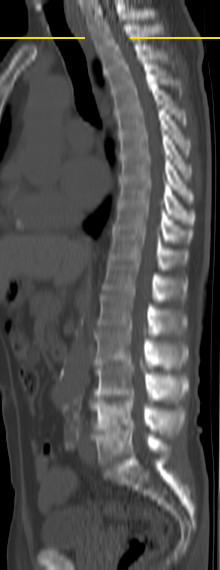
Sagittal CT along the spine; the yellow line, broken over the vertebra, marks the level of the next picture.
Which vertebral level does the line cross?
The slice is at T2.
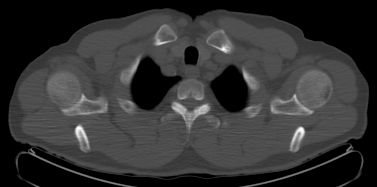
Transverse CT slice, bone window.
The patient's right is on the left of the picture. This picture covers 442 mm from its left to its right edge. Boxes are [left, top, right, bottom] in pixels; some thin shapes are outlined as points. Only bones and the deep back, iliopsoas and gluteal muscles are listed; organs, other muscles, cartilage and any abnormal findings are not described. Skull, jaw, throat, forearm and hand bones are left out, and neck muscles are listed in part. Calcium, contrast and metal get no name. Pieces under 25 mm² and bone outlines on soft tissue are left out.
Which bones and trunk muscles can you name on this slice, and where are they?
The T2 vertebra is at [178, 80, 203, 99] and outline 174,103 189,112 197,108 204,109 207,107 208,109 205,113 199,114 188,129 183,117 172,108. The part of T3 is at [208, 116, 219, 126] and [161, 114, 171, 120] and [199, 105, 206, 108]. The left 1st rib is at [243, 69, 258, 90]. Left 2nd rib at [244, 105, 259, 117]. Right 1st rib: [120, 57, 139, 84]. The right 2nd rib is at [121, 100, 135, 113]. Left clavicle at [207, 30, 235, 52]. The right clavicle is at [153, 25, 176, 45]. Left humerus: [296, 70, 331, 111]. Right humerus: [47, 71, 82, 107]. The left scapula is at [269, 94, 313, 116] and [290, 125, 305, 151]. Right scapula at [60, 94, 107, 117] and [74, 122, 89, 150]. The left deep back muscles are at [193, 118, 215, 146]. Right deep back muscles at [159, 116, 184, 145].